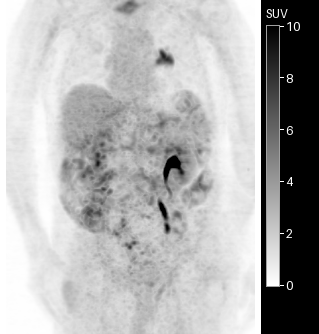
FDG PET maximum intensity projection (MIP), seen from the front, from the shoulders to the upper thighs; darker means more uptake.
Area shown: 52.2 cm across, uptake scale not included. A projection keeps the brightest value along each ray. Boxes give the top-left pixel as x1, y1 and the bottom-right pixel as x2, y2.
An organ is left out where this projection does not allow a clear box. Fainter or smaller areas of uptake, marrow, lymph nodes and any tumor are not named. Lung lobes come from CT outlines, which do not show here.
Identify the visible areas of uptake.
Heart, x1=104 y1=59 x2=168 y2=106, peak SUV 3.8 in this picture. Liver x1=59 y1=84 x2=139 y2=169: projected value about SUV 3.4. The right kidney is at x1=84 y1=120 x2=115 y2=181, peak SUV 9.1 in this picture. Left kidney x1=162 y1=135 x2=198 y2=187: peak above SUV 10, the top of the scale.
A focus of increased uptake lies in the left lung field, in or next to the left lower lobe, at x1=154 y1=48 x2=173 y2=66; peak SUV 8.7 in this picture. A focus of increased uptake lies in the lower neck, near the midline, at x1=114 y1=0 x2=139 y2=15; peak SUV 6.5 in this picture. Focal uptake in the lower chest or upper abdomen, left of the midline, at x1=152 y1=113 x2=179 y2=133: peak SUV 6.4 in this picture. A focus of increased uptake lies in the chest, left of the midline, at x1=184 y1=99 x2=190 y2=108; peak SUV 4.7 in this picture. A focus of increased uptake lies in the lower chest or upper abdomen, left of the midline, at x1=188 y1=105 x2=196 y2=114; peak SUV 4.6 in this picture.
Further areas of uptake project over the abdomen or pelvis at x1=80 y1=184 x2=109 y2=228, x1=132 y1=167 x2=165 y2=192, x1=145 y1=137 x2=176 y2=156, x1=71 y1=158 x2=94 y2=181, x1=156 y1=197 x2=171 y2=234 and x1=90 y1=168 x2=117 y2=187; highest among them: peak above SUV 10, the top of the scale.